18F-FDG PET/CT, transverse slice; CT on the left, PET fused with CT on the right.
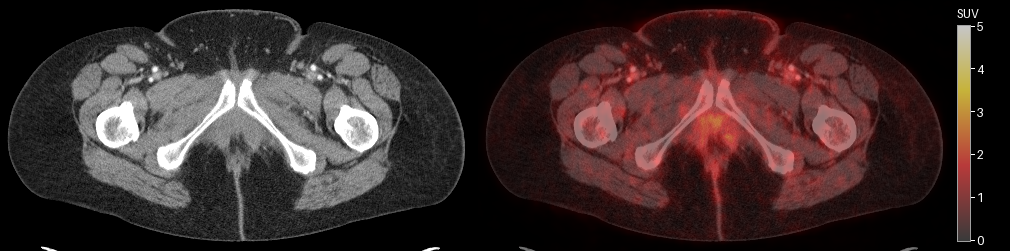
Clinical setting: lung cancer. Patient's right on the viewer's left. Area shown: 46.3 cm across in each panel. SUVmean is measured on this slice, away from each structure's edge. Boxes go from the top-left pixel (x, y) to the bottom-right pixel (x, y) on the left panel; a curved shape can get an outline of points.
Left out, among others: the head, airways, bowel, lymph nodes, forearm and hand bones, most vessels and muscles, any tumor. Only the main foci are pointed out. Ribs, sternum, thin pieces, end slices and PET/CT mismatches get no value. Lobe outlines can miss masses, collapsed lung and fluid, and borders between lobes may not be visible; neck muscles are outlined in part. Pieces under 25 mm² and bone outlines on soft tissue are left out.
Pelvic level.
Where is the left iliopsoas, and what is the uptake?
At (326, 87) to (347, 109); SUVmean about 0.8.
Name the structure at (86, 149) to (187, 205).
Right gluteus maximus, SUVmean about 0.7.
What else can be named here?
Left gluteus maximus: (302, 153) to (385, 208); SUVmean about 0.8
Left ischium and pubic bone: outline (245, 78) (252, 83) (250, 86) (256, 102) (285, 139) (315, 153) (312, 171) (305, 174) (289, 165) (288, 155) (274, 136) (237, 105); SUVmean about 1.0
Left femur: (334, 105) to (378, 151); SUVmean about 0.9
Right ischium and pubic bone: outline (226, 80) (235, 87) (233, 105) (196, 136) (176, 168) (163, 168) (157, 160) (160, 147) (178, 143) (202, 123) (219, 100); SUVmean about 1.0
Right femur: (96, 102) to (139, 147); SUVmean about 0.9
Right iliopsoas: (126, 90) to (142, 108)